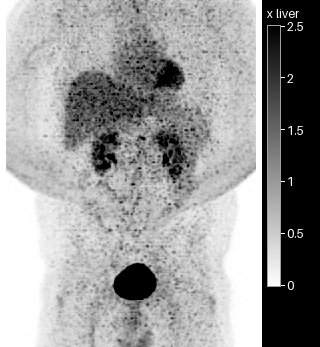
FDG PET maximum intensity projection (MIP), anterior view, from the shoulders to the upper thighs; darker means more uptake.
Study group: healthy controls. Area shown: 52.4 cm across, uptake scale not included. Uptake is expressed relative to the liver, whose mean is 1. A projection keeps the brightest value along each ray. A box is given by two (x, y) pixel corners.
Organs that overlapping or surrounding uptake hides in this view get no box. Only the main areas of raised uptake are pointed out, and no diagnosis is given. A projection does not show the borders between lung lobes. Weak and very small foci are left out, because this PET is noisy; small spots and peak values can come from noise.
[{"structure": "heart", "location": "(109, 41)-(186, 99)", "uptake": "peak over 2.5 x liver, where the scale ends"}, {"structure": "liver", "location": "(64, 70)-(174, 154)", "uptake": "projected value about 1.7 x the liver's mean"}, {"structure": "spleen", "location": "(152, 89)-(209, 152)", "uptake": "projected value about 1.2 x the liver's mean"}, {"structure": "left kidney", "location": "(148, 124)-(190, 182)", "uptake": "peak over 2.5 x liver, where the scale ends"}, {"structure": "right kidney", "location": "(88, 122)-(125, 177)", "uptake": "peak over 2.5 x liver, where the scale ends"}, {"structure": "urinary bladder", "location": "(112, 263)-(157, 302)", "uptake": "peak over 2.5 x liver, where the scale ends"}]